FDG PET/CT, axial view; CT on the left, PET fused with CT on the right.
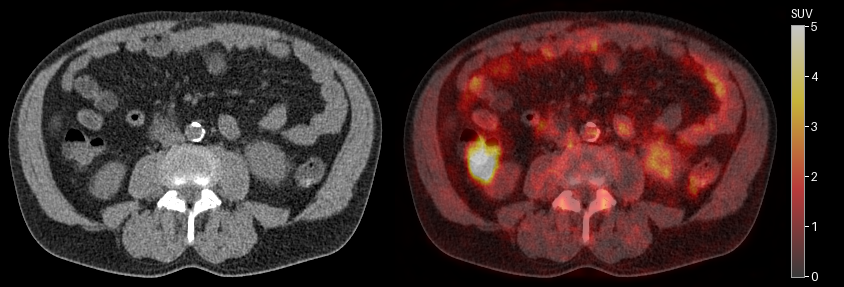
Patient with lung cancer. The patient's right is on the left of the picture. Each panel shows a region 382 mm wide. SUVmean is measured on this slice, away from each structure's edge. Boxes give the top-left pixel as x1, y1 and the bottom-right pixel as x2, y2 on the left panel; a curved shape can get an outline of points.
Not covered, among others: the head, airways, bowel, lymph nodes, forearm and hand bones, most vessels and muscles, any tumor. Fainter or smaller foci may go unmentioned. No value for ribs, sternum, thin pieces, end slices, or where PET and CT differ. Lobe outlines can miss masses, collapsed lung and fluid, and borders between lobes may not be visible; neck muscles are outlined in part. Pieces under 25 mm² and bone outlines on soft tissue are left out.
Abdominal level.
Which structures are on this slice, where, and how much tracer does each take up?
On this slice:
Left kidney: x1=246 y1=142 x2=286 y2=180; SUVmean about 2.3
Right kidney: x1=92 y1=162 x2=125 y2=198
Aorta: x1=186 y1=122 x2=203 y2=140; SUVmean about 1.9
Inferior vena cava: x1=163 y1=131 x2=183 y2=144
Left deep back muscles: x1=200 y1=210 x2=254 y2=260; SUVmean about 0.7
Right deep back muscles: x1=124 y1=211 x2=183 y2=258; SUVmean about 0.8
Left psoas: x1=220 y1=150 x2=248 y2=197; SUVmean about 0.8
Right psoas: x1=129 y1=153 x2=160 y2=195; SUVmean about 1.2
Vertebrae (parts of two levels): x1=192 y1=176 x2=208 y2=184 and x1=173 y1=178 x2=185 y2=183 and x1=203 y1=188 x2=220 y2=204 and x1=158 y1=190 x2=175 y2=206 and x1=167 y1=196 x2=183 y2=210 and outline 203,198 214,202 214,206 200,210 192,216 192,238 189,240 187,237 189,216 195,212 196,202
There is also increased uptake at x1=74 y1=145 x2=100 y2=180 (peak over SUV 5, where the scale ends).